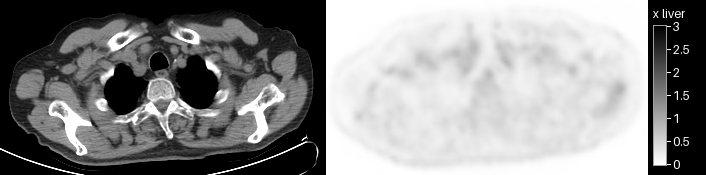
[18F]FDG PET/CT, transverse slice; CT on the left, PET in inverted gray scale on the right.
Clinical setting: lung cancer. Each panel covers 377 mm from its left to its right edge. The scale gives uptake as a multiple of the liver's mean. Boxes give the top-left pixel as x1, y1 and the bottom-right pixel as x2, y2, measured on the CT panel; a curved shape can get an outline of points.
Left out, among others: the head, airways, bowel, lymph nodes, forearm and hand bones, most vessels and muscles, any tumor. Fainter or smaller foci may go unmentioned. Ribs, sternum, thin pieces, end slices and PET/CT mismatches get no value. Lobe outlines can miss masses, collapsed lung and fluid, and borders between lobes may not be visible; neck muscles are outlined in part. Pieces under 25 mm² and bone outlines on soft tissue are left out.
Lower neck and top of the chest.
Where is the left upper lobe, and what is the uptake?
At x1=179 y1=56 x2=216 y2=108; mean uptake 0.2 times the liver's.
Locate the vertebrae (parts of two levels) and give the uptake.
At x1=147 y1=78 x2=174 y2=100 and x1=168 y1=101 x2=191 y2=119 and x1=133 y1=103 x2=157 y2=124 and outline 152,111 162,115 166,111 173,111 167,117 167,126 172,134 171,137 169,138 166,135 157,117 151,112; mean uptake 0.6 times the liver's.
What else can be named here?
Left scapula: outline 269,83 279,88 283,99 263,110 269,130 258,141 251,141 249,137 257,129 256,118 251,111 239,114 238,108 253,100; mean uptake 0.3 times the liver's
Left deep back muscles: x1=170 y1=115 x2=190 y2=134; mean uptake 0.4 times the liver's
Right upper lobe: x1=106 y1=65 x2=146 y2=113; mean uptake 0.2 times the liver's
Right scapula: x1=49 y1=100 x2=90 y2=154; mean uptake 0.3 times the liver's
Left clavicle: x1=177 y1=29 x2=200 y2=45
Right ribs: x1=101 y1=70 x2=112 y2=83 and x1=97 y1=99 x2=107 y2=110 and x1=118 y1=106 x2=142 y2=122
Left ribs: x1=206 y1=60 x2=220 y2=77 and x1=215 y1=91 x2=227 y2=102 and x1=177 y1=99 x2=192 y2=112 and x1=194 y1=109 x2=214 y2=115
Right deep back muscles: x1=136 y1=118 x2=159 y2=138; mean uptake 0.4 times the liver's
Right clavicle: x1=107 y1=32 x2=133 y2=52; mean uptake 0.2 times the liver's